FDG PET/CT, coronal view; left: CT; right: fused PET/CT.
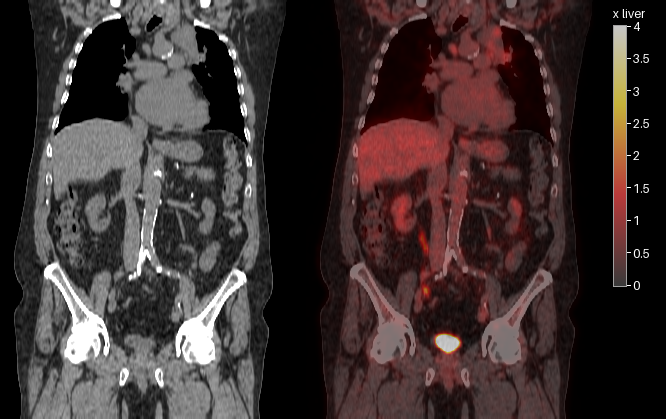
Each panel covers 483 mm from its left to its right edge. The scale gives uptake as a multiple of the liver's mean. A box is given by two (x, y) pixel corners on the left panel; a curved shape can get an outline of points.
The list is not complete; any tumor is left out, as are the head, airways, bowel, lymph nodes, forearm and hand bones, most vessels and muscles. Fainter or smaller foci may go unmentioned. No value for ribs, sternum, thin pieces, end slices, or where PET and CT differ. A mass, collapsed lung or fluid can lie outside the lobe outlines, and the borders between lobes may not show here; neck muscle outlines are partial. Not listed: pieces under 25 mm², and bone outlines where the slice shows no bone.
The plane lies in the middle of the trunk.
Left adrenal gland at (179, 188)-(182, 190). The urinary bladder is at (125, 335)-(155, 349), peak over 4 x liver, where the scale ends. Left kidney at (200, 200)-(215, 234). Right kidney, (86, 194)-(109, 234), mean uptake 1.1 times the liver's. Liver (53, 119)-(131, 199) and (137, 144)-(142, 158): mean uptake on this slice 1.0 times the whole liver's mean. The left lower lobe is at (208, 97)-(245, 140), mean uptake 0.2 times the liver's. The right lower lobe is at (56, 103)-(126, 130), mean uptake 0.4 times the liver's. The right middle lobe is at (66, 78)-(126, 108), mean uptake 0.2 times the liver's. The left upper lobe is at (195, 28)-(237, 105), mean uptake 0.2 times the liver's. Right upper lobe, (72, 19)-(134, 80), mean uptake 0.2 times the liver's. Pancreas (186, 169)-(215, 180): mean uptake 0.3 times the liver's. Stomach, (163, 141)-(202, 162), mean uptake 0.7 times the liver's. The left thyroid lobe is at (165, 6)-(173, 24). The right thyroid lobe is at (143, 9)-(151, 21). Myocardium, (178, 97)-(209, 130), mean uptake 0.5 times the liver's. Left atrium (137, 78)-(191, 124): mean uptake 0.7 times the liver's. Left ventricle (178, 100)-(196, 121): mean uptake 0.7 times the liver's. The aorta is at (140, 166)-(160, 249) and (153, 41)-(172, 55), mean uptake 0.7 times the liver's. Left iliac artery at outline (148, 250) (153, 250) (162, 269) (172, 269) (173, 272) (178, 272) (179, 277) (170, 277) (164, 271) (156, 271) (148, 259) and (175, 294)-(182, 315). The right iliac artery is at outline (141, 250) (146, 250) (146, 252) (139, 274) (137, 277) (130, 277) (130, 275) (136, 271) (138, 256) and (114, 272)-(123, 280) and (109, 291)-(114, 299). The left external iliac vein is at (172, 313)-(179, 321). Right iliac vein: (108, 300)-(115, 312). The right common iliac vein is at (125, 260)-(134, 268). Inferior vena cava, (122, 116)-(147, 259), mean uptake 0.7 times the liver's. The portal and splenic vein is at (184, 172)-(190, 177). Pulmonary artery, (135, 63)-(165, 77) and (167, 56)-(183, 68), mean uptake 0.7 times the liver's. Left gluteus medius (232, 288)-(247, 340): mean uptake 0.2 times the liver's. Right gluteus medius, (37, 285)-(52, 340), mean uptake 0.3 times the liver's. Left gluteus minimus, (218, 297)-(232, 343), mean uptake 0.2 times the liver's. Right gluteus minimus, (53, 285)-(68, 340), mean uptake 0.3 times the liver's. The left iliopsoas is at (180, 278)-(224, 318) and (210, 356)-(222, 387), mean uptake 0.2 times the liver's. Right iliopsoas (70, 275)-(109, 315) and (65, 369)-(73, 384): mean uptake 0.3 times the liver's. The left ilium and acetabulum are at outline (235, 269) (237, 269) (238, 275) (243, 272) (245, 280) (239, 287) (235, 287) (221, 303) (211, 328) (212, 337) (203, 337) (202, 334) (195, 334) (187, 343) (180, 344) (180, 352) (177, 355) (175, 341) (181, 325) (184, 322) (188, 322) (189, 319) (196, 319) (207, 309) (207, 306) (222, 290) (230, 272) (234, 272), mean uptake 0.3 times the liver's. Left inferior pubic (ischiopubic) ramus: (154, 369)-(162, 387). Right ilium and acetabulum outline (53, 263) (57, 263) (60, 271) (68, 281) (69, 287) (76, 294) (82, 305) (85, 306) (87, 312) (92, 313) (93, 316) (98, 316) (103, 322) (109, 344) (107, 352) (104, 352) (104, 344) (100, 340) (96, 340) (95, 337) (88, 337) (87, 334) (74, 334) (72, 330) (72, 313) (67, 300) (58, 285) (54, 284) (50, 277) (45, 277) (44, 274) (47, 266) (52, 266): mean uptake 0.4 times the liver's. The right inferior pubic (ischiopubic) ramus is at (120, 369)-(127, 384). The left clavicle is at (201, 0)-(209, 5). Right clavicle at (111, 0)-(119, 5). The left femur is at (183, 335)-(215, 365), mean uptake 0.1 times the liver's. The right femur is at (65, 331)-(99, 362), mean uptake 0.2 times the liver's. The right ribs are at (103, 16)-(119, 21) and (84, 28)-(90, 33) and (75, 44)-(81, 52) and (69, 59)-(75, 68) and (66, 75)-(71, 83) and (61, 94)-(67, 102) and (53, 116)-(58, 127) and (47, 144)-(51, 155) and (46, 175)-(51, 183). Left ribs: (194, 19)-(207, 30) and (219, 34)-(226, 40) and (228, 50)-(234, 58) and (234, 69)-(239, 77) and (238, 88)-(242, 93) and (241, 106)-(245, 115) and (244, 128)-(249, 140) and (246, 156)-(251, 165) and (245, 184)-(251, 196).
There is also increased uptake at (118, 288)-(120, 293) (peak uptake 2.2 times the liver's mean), outside the named organs.